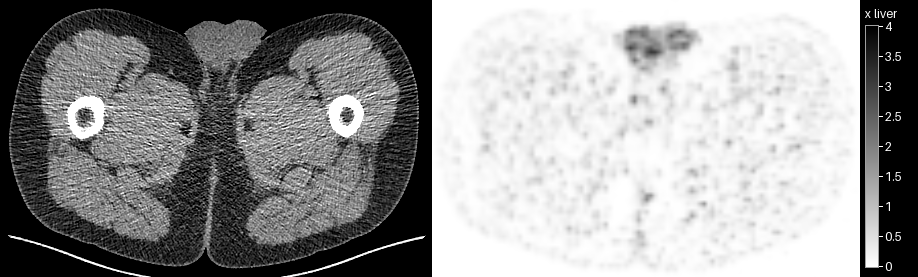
PET/CT with FDG, transverse slice; left: CT; right: PET, darker meaning more uptake.
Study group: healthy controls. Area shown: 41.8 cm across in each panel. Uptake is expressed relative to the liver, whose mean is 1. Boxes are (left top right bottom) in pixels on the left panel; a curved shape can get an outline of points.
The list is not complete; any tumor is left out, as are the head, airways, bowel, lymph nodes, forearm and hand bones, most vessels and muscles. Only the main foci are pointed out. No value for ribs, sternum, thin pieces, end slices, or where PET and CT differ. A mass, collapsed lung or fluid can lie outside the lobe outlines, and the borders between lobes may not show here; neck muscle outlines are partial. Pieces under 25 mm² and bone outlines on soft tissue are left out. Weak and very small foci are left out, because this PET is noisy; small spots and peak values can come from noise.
Upper thighs.
Left gluteus maximus (250 152 369 241): mean uptake 0.2 times the liver's. The right gluteus maximus is at (50 148 166 236), mean uptake 0.2 times the liver's. Left femur (328 94 363 137): mean uptake 0.2 times the liver's. The right femur is at (67 96 104 139), mean uptake 0.2 times the liver's.
A focus of increased uptake lies in the region below the hip bones, near the midline, at (212 45 228 56); peak uptake 3.1 times the liver's mean. A focus of increased uptake lies in the region below the hip bones, near the midline, at (195 43 204 50); peak uptake 2.8 times the liver's mean. A focus of increased uptake lies in the region below the hip bones, near the midline, at (197 31 214 36); peak uptake 2.3 times the liver's mean.